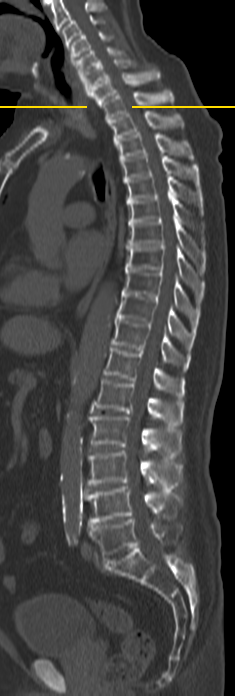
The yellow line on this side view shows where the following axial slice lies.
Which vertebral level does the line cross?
Level: T1.
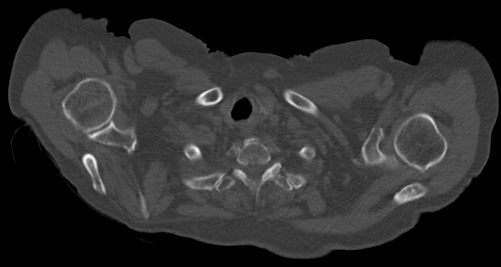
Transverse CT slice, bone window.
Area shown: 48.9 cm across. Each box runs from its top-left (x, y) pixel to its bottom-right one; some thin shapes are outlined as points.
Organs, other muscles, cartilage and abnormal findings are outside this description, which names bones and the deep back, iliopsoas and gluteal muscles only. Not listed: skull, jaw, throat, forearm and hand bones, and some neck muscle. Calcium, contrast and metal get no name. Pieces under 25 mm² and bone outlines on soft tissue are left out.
| Structure | Location |
|---|---|
| T1 vertebra | (237, 139) to (269, 164) and outline (275, 165) (279, 167) (279, 170) (274, 177) (260, 185) (257, 198) (252, 190) (237, 177) (237, 174) (245, 174) (252, 181) (259, 181) (264, 171) (271, 170) |
| part of T2 | (273, 174) to (291, 190) and (217, 176) to (234, 190) and (233, 170) to (245, 175) |
| left 1st rib | (298, 146) to (314, 160) |
| left 2nd rib | (286, 173) to (305, 187) |
| right 1st rib | (184, 145) to (200, 160) |
| right 2nd rib | (184, 172) to (224, 189) |
| left clavicle | (284, 90) to (318, 115) |
| right clavicle | (194, 87) to (222, 105) |
| left humerus | (393, 112) to (446, 171) |
| right humerus | (61, 77) to (116, 134) |
| left scapula | (361, 131) to (404, 170) and (393, 183) to (427, 204) |
| right scapula | (86, 120) to (136, 151) and (81, 153) to (105, 193) and (139, 192) to (145, 214) |
| left deep back muscles | (261, 185) to (289, 212) |
| right deep back muscles | (217, 185) to (249, 212) |